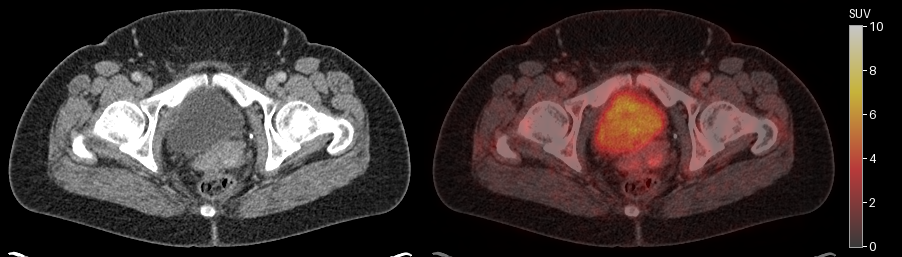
[18F]FDG PET/CT, transverse slice; CT on the left, PET fused with CT on the right.
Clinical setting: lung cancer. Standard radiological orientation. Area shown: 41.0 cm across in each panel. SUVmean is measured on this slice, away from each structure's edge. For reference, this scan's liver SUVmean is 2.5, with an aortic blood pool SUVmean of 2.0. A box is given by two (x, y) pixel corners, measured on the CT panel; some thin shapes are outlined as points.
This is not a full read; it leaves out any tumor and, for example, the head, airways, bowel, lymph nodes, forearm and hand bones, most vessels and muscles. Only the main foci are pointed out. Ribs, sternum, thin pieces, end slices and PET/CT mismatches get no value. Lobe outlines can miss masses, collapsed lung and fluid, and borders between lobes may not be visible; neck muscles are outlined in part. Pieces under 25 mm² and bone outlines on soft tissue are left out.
Pelvic level.
Urinary bladder (170, 89)-(243, 150): peak SUV 6.2 in this picture. The left femoral artery is at (276, 71)-(286, 81). The right femoral artery is at (132, 71)-(140, 81). Left femoral vein: (266, 76)-(277, 90). The right femoral vein is at (141, 77)-(152, 90). The left gluteus maximus is at (238, 150)-(366, 216), SUVmean 0.7. Right gluteus maximus, (53, 157)-(182, 216), SUVmean 0.7. Right gluteus medius (55, 114)-(74, 153): SUVmean 0.9. Left iliopsoas, (284, 76)-(320, 104), SUVmean 0.9. Right iliopsoas (107, 76)-(135, 95): SUVmean 0.7. Left acetabulum, ischium and pubic bone outline (217, 73) (233, 76) (275, 102) (276, 108) (270, 118) (272, 126) (299, 144) (298, 149) (278, 166) (270, 170) (265, 167) (268, 139) (262, 105) (256, 100) (246, 106) (237, 103) (226, 89) (213, 83) (213, 76): SUVmean 1.5. Right acetabulum, ischium and pubic bone, outline (191, 75) (206, 75) (206, 83) (188, 92) (180, 103) (160, 109) (150, 142) (155, 170) (148, 169) (121, 151) (121, 145) (147, 131) (148, 118) (142, 111) (141, 102) (166, 92), SUVmean 1.4. Coccyx or lowest sacrum: (200, 205)-(215, 215). Left femur, (276, 101)-(353, 153), SUVmean 0.9. Right femur, (88, 101)-(144, 145) and (72, 134)-(92, 158), SUVmean 1.0.